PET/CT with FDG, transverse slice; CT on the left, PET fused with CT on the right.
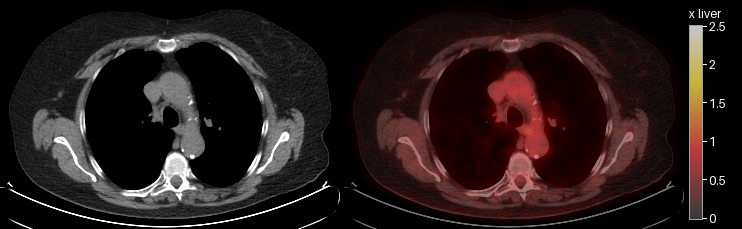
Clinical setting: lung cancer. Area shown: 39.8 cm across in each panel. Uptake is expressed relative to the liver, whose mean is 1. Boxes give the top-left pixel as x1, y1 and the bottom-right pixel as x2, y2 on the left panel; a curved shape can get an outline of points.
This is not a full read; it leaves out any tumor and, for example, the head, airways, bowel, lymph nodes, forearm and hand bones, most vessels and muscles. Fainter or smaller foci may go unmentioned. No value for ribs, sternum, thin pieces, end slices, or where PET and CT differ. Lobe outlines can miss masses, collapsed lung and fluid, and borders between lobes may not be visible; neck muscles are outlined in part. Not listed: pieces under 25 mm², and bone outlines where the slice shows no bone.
Chest.
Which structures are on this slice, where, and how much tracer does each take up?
The lower lobe of the left lung is at x1=190 y1=156 x2=246 y2=185, about 0.2 x liver. Upper lobe of the left lung x1=176 y1=43 x2=261 y2=169: about 0.2 x liver. The upper lobe of the right lung is at x1=85 y1=51 x2=172 y2=188, about 0.2 x liver. Aorta, x1=161 y1=72 x2=189 y2=106 and x1=180 y1=127 x2=205 y2=157, about 0.8 x liver. Left paraspinal muscles at x1=183 y1=191 x2=209 y2=202. The right paraspinal muscles are at x1=148 y1=191 x2=175 y2=203. Left scapula at x1=257 y1=132 x2=288 y2=172. Right scapula at x1=55 y1=137 x2=95 y2=180. Sternum: x1=157 y1=39 x2=177 y2=52. The vertebrae (parts of two levels) are at x1=165 y1=153 x2=184 y2=170 and outline 181,161 186,163 187,181 200,188 185,188 180,191 166,189 152,195 155,189 165,183 167,172 181,170 178,165 168,168 and x1=176 y1=192 x2=181 y2=198. Right ribs at x1=91 y1=65 x2=103 y2=80 and x1=80 y1=112 x2=84 y2=136 and x1=91 y1=158 x2=102 y2=176 and outline 162,172 165,176 164,179 145,195 123,194 124,191 127,190 140,190 149,187 159,179. Left ribs: x1=226 y1=48 x2=238 y2=62 and x1=255 y1=86 x2=262 y2=100 and x1=261 y1=121 x2=267 y2=136 and x1=247 y1=154 x2=260 y2=175 and x1=187 y1=171 x2=192 y2=177.